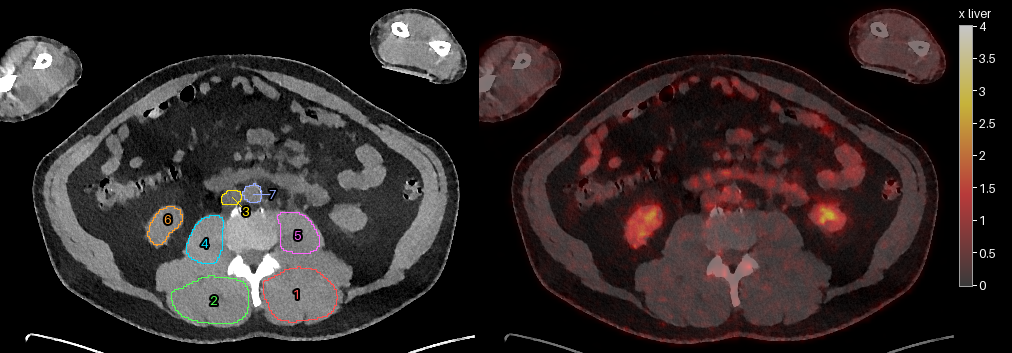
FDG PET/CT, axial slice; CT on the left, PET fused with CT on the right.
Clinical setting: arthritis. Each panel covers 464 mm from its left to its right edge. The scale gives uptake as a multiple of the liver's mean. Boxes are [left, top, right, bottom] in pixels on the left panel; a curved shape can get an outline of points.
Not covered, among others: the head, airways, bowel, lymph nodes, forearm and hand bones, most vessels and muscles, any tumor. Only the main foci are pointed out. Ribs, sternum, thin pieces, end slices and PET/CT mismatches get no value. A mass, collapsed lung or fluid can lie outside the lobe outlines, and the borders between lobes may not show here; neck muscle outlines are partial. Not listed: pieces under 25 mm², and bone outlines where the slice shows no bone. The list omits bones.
Abdomen.
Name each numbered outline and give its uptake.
1: left deep back muscles, mean uptake 0.2 times the liver's
2: right deep back muscles, mean uptake 0.2 times the liver's
3: inferior vena cava, mean uptake 0.6 times the liver's
4: right psoas, mean uptake 0.2 times the liver's
5: left psoas, mean uptake 0.2 times the liver's
6: right kidney, mean uptake 1.7 times the liver's
7: aorta, mean uptake 0.9 times the liver's
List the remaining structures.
Left kidney: [332, 205, 366, 230]; mean uptake 1.9 times the liver's
Increased uptake in or close to the left kidney lies at [342, 208, 356, 222]; peak uptake 2.9 times the liver's mean. On PET there is increased uptake at [166, 211, 176, 220], in or next to the right kidney (peak uptake 2.3 times the liver's mean).